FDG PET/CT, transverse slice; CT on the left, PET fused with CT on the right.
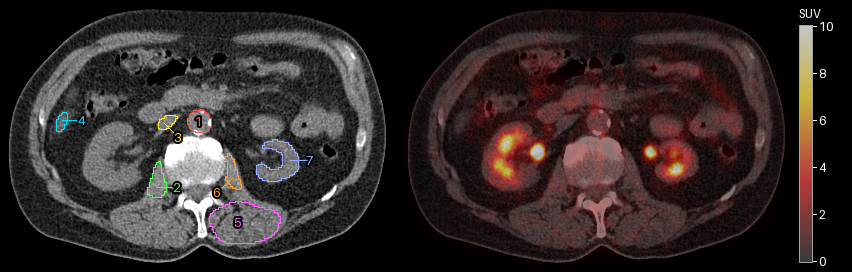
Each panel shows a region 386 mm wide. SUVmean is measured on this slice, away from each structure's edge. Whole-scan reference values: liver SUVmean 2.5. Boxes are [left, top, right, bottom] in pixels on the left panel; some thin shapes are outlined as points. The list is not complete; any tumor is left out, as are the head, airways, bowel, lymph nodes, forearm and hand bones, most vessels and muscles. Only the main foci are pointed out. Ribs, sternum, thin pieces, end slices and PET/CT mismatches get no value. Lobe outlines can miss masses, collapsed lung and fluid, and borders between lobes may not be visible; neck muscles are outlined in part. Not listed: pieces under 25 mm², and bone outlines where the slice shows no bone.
Abdominal level.
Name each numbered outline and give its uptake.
1: aorta, mean SUV 1.3, below the liver
2: right psoas muscle, mean SUV 1.1
3: IVC
4: liver
5: left paraspinal muscles, mean SUV 0.6
6: left psoas muscle, mean SUV 0.7
7: left kidney, mean SUV 3.2, above the liver
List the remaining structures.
Right kidney: [82, 121, 140, 189]; mean SUV 3.7, above the liver
Pancreas: [165, 89, 181, 104]
Right paraspinal muscles: [116, 209, 192, 245]; mean SUV 0.7
Vertebrae (parts of two levels): [165, 138, 221, 166] and [210, 190, 223, 205] and [176, 193, 184, 208] and [184, 198, 212, 237]; mean SUV 1.4
Left rib: [322, 185, 335, 198]
On PET there is increased uptake at [245, 145, 257, 159] and [267, 149, 285, 176], in or next to the left kidney (highest among them: peak above the display maximum of SUV 10). On PET there is increased uptake at [94, 130, 124, 178] and [131, 142, 145, 160], in or next to the right kidney (brightest of these: peak above the display maximum of SUV 10).